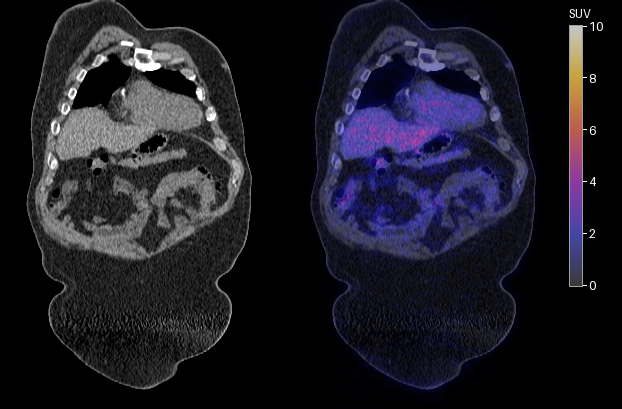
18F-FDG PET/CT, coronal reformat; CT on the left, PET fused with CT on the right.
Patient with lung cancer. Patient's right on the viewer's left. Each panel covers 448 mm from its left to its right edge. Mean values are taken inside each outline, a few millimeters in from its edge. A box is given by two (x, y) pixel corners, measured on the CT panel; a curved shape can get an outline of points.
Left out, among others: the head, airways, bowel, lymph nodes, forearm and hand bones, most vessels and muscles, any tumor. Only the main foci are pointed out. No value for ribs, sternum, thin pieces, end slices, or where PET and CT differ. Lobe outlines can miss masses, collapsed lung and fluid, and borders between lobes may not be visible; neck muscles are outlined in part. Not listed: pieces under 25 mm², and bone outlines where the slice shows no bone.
The plane lies in the front part of the trunk.
[{"structure": "liver", "location": "(56, 109)-(152, 158)", "uptake": "mean SUV 2.7"}, {"structure": "middle lobe of the right lung", "location": "(74, 83)-(121, 108)", "uptake": "mean SUV 0.6"}, {"structure": "upper lobe of the left lung", "location": "(146, 69)-(193, 95)", "uptake": "mean SUV 0.4"}, {"structure": "upper lobe of the right lung", "location": "(83, 62)-(130, 85)", "uptake": "mean SUV 0.5"}, {"structure": "stomach with its contents", "location": "(131, 133)-(167, 153)", "uptake": "mean SUV 1.1; within 1 cm of its outline or inside it: SUV up to 4.3 here"}, {"structure": "heart muscle", "location": "(173, 98)-(200, 127)", "uptake": "mean SUV 2.1"}, {"structure": "right ventricle", "location": "(123, 81)-(188, 130)", "uptake": "mean SUV 2.0"}, {"structure": "sternum", "location": "(133, 47)-(155, 70)"}, {"structure": "right ribs", "location": "(93, 56)-(105, 67) and (77, 69)-(86, 82) and (68, 88)-(76, 98) and (62, 103)-(69, 113) and (51, 122)-(59, 134) and (48, 154)-(55, 168)"}, {"structure": "left ribs", "location": "(196, 88)-(203, 100) and (209, 107)-(214, 119)"}]